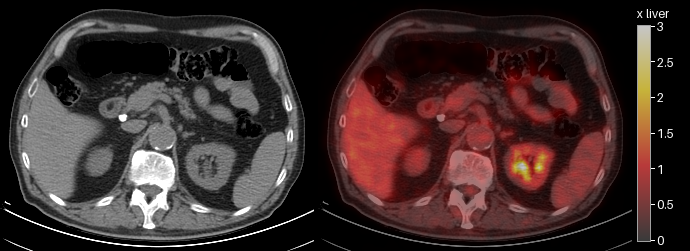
FDG PET/CT, axial slice; CT on the left, PET fused with CT on the right.
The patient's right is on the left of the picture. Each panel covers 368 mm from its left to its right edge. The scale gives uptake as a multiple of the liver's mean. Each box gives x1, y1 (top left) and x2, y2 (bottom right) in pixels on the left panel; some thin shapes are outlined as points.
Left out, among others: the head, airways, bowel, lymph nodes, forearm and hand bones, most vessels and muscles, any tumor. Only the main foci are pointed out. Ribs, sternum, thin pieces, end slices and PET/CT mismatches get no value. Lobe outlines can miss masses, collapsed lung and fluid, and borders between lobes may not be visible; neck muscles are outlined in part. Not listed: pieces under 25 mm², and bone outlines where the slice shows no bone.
Abdomen.
The left adrenal is at x1=182 y1=131 x2=193 y2=139. Left kidney x1=185 y1=142 x2=234 y2=190: about 1.2 x liver. The right kidney is at x1=87 y1=147 x2=111 y2=175. The liver is at x1=25 y1=81 x2=101 y2=198, here 1.1 times the whole liver's mean. The pancreas is at outline 155,81 163,82 168,88 179,88 182,95 187,97 188,107 196,117 185,118 180,113 178,101 165,91 142,99 137,104 137,110 125,107 133,92 148,82, about 0.6 x liver. Spleen x1=233 y1=132 x2=284 y2=207: about 0.7 x liver. The aorta is at x1=148 y1=124 x2=176 y2=149, about 0.8 x liver. IVC x1=121 y1=119 x2=145 y2=132: about 0.6 x liver. Portal or splenic vein at x1=138 y1=94 x2=170 y2=109. Left paraspinal muscles x1=156 y1=205 x2=215 y2=228: about 0.3 x liver. Right paraspinal muscles x1=81 y1=201 x2=141 y2=226: about 0.4 x liver. The vertebrae (parts of two levels) are at x1=132 y1=152 x2=173 y2=209 and x1=130 y1=190 x2=142 y2=205 and x1=135 y1=197 x2=161 y2=228. Right ribs: x1=28 y1=79 x2=36 y2=96 and x1=22 y1=115 x2=26 y2=126 and x1=22 y1=152 x2=28 y2=167 and x1=50 y1=195 x2=63 y2=205 and x1=96 y1=197 x2=112 y2=205. Left ribs at x1=285 y1=95 x2=291 y2=110 and x1=288 y1=130 x2=292 y2=141 and x1=277 y1=169 x2=285 y2=184 and x1=191 y1=205 x2=209 y2=212 and x1=234 y1=207 x2=250 y2=215.
On PET there is increased uptake at x1=196 y1=161 x2=209 y2=176 and x1=218 y1=163 x2=223 y2=169, in or next to the left kidney (brightest of these: peak above the display maximum of 3 x liver).